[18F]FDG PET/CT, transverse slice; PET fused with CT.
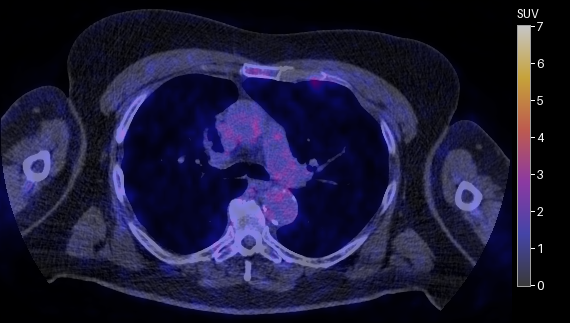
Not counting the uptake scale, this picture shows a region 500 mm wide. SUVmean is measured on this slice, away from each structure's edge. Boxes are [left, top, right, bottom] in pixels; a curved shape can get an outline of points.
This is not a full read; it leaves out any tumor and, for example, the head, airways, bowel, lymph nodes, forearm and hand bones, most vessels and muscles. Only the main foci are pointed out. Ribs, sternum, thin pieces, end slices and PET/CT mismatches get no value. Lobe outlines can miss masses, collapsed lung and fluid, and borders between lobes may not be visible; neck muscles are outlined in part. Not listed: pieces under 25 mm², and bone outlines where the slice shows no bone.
Chest.
The left lower lobe is at [277, 190, 365, 255], SUVmean 0.6. The right lower lobe is at [146, 179, 245, 252], SUVmean 0.6. Left upper lobe, [244, 79, 387, 222], SUVmean 0.5. The right upper lobe is at [123, 75, 236, 225], SUVmean 0.6. Aorta, [228, 99, 265, 138] and [263, 186, 297, 225], SUVmean 1.8. Pulmonary artery, [263, 121, 302, 183], SUVmean 1.7. The left deep back muscles are at [254, 258, 294, 282], SUVmean 0.7. Right deep back muscles [203, 258, 242, 280]: SUVmean 0.8. The left humerus is at [455, 181, 481, 211], SUVmean 0.9. The right humerus is at [23, 151, 49, 181], SUVmean 1.0. Sternum: [241, 63, 281, 79]. Vertebrae (parts of two levels): [231, 199, 240, 219] and [244, 201, 254, 206] and [232, 205, 263, 225] and outline 238,229 259,233 262,244 279,257 279,262 258,251 245,255 238,251 216,261 215,257 235,241 and [245, 260, 250, 280]. Right ribs at outline 143,95 145,95 143,100 131,118 122,140 118,143 118,129 124,115 131,108 135,99 and [114, 166, 125, 201] and outline 129,224 164,252 178,258 210,247 229,228 232,239 212,257 169,263 149,251. Left ribs: [332, 76, 347, 86] and [381, 121, 394, 154] and [381, 181, 394, 212] and outline 267,229 280,245 306,258 331,255 357,239 365,238 337,262 328,266 311,266 283,258 264,241.